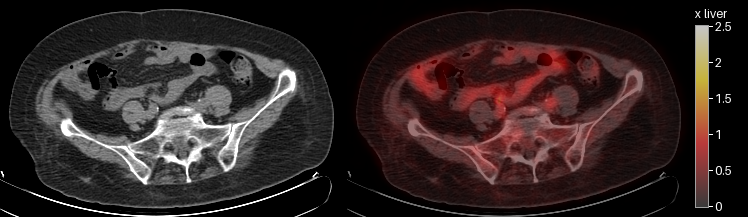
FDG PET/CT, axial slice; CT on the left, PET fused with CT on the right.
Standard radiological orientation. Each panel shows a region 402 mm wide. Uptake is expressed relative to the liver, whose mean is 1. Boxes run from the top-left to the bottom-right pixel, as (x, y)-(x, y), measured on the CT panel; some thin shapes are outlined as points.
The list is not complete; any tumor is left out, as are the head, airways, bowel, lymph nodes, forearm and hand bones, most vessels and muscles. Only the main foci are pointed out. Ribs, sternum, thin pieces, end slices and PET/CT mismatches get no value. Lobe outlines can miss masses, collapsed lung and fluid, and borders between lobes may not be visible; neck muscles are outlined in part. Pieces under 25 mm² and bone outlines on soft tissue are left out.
Pelvis.
The left iliac artery is at (198, 98)-(206, 104). The right iliac artery is at (148, 103)-(157, 110). The left iliac vein is at (189, 102)-(206, 111). The right iliac vein is at (146, 109)-(155, 118). Left deep back muscles (192, 160)-(217, 180): mean uptake 0.2 times the liver's. Right deep back muscles, (153, 165)-(182, 184), mean uptake 0.2 times the liver's. Left gluteus maximus at (242, 146)-(254, 158). Right gluteus maximus at (120, 172)-(131, 179). The left gluteus medius is at outline (286, 94) (290, 95) (290, 99) (272, 125) (251, 143) (241, 146) (248, 127), mean uptake 0.2 times the liver's. Right gluteus medius outline (71, 138) (81, 138) (114, 153) (127, 167) (86, 154) (71, 143): mean uptake 0.2 times the liver's. Left psoas, (205, 86)-(230, 114), mean uptake 0.2 times the liver's. The left iliopsoas is at outline (261, 100) (263, 100) (262, 104) (251, 115) (237, 121) (233, 119) (237, 113). Right psoas, (123, 101)-(145, 126), mean uptake 0.2 times the liver's. Right iliacus: (97, 136)-(126, 143). Left ilium, outline (287, 69) (294, 74) (293, 89) (276, 99) (243, 129) (237, 143) (234, 163) (224, 170) (218, 155) (228, 142) (233, 125) (249, 120) (270, 100) (277, 89) (279, 75), mean uptake 0.3 times the liver's. The right ilium is at outline (64, 119) (69, 119) (80, 131) (108, 145) (125, 146) (149, 168) (146, 183) (136, 176) (115, 151) (81, 136) (66, 135) (61, 129) (61, 121), mean uptake 0.4 times the liver's. Sacrum, outline (194, 115) (198, 115) (209, 126) (229, 125) (230, 129) (222, 139) (199, 151) (199, 158) (188, 165) (187, 176) (185, 167) (180, 163) (168, 162) (162, 156) (155, 158) (150, 154) (136, 153) (129, 149) (130, 144) (150, 135) (160, 121), mean uptake 0.4 times the liver's. Vertebra at (176, 108)-(190, 112).